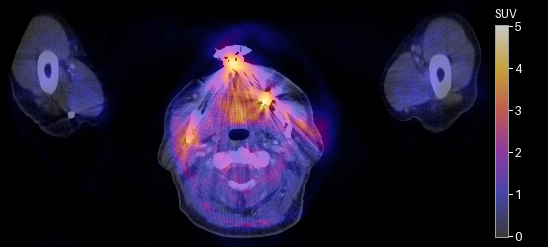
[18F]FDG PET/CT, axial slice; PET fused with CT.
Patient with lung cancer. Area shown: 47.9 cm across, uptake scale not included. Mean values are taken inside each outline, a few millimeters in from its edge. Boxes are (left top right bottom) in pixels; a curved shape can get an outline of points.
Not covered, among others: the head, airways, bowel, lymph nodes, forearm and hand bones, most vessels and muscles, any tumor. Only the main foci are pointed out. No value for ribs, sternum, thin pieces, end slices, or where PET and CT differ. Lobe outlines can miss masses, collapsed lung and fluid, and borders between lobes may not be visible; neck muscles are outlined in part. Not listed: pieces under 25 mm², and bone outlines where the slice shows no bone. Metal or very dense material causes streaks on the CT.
Level of the upper cervical spine.
Left humerus (430 54 450 98): SUVmean 0.7. Right humerus, (38 50 58 93), SUVmean 0.8. Cervical vertebrae (parts of two levels): (225 148 256 166) and (259 151 269 166) and (214 153 222 167) and (228 181 253 189).
An area of increased uptake lies at the level of the upper neck, over 4 cm in front of the spine, near the midline, covering (221 53 274 123); peak SUV 4.6 in this picture. A focus of increased uptake lies at the level of the upper neck, far right of the midline, at (178 126 198 157); peak SUV 3.7 in this picture. A focus of increased uptake lies at the level of the upper neck, far left of the midline, at (297 121 306 130); peak SUV 3.1 in this picture.